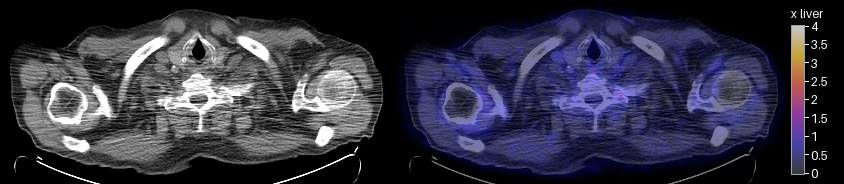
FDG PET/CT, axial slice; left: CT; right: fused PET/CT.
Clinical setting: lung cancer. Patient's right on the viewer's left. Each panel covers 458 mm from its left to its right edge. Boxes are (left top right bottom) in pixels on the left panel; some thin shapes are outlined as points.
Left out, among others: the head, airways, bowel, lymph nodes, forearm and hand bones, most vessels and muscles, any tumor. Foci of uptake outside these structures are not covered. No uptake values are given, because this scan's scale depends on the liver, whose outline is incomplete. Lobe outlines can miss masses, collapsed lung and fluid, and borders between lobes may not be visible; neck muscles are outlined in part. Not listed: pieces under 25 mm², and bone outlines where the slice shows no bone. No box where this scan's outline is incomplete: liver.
Lower neck and top of the chest.
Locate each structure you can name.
Anatomy:
Left lobe of the thyroid: (214 53 222 64)
Right lobe of the thyroid: (169 52 183 67)
Left paraspinal muscles: (207 107 230 132)
Right paraspinal muscles: (169 109 193 131)
Left clavicle: (239 37 268 60)
Right clavicle: outline 157,38 163,38 165,42 150,52 126,79 125,69 131,57 144,45
Left humerus: (316 70 354 110)
Right humerus: (47 82 87 124)
Left scapula: (292 82 329 111) and (316 126 334 144)
Right scapula: outline 94,88 100,91 112,108 112,117 99,115 91,120 82,121 85,112 94,112 101,105 and (63 136 88 151)
Vertebrae (parts of two levels): (182 74 210 89) and outline 208,88 215,93 227,94 232,101 213,104 202,115 200,127 200,116 196,110 187,106 168,109 164,105 169,98
Right rib: (158 99 165 103)
Left rib: (222 87 246 94)